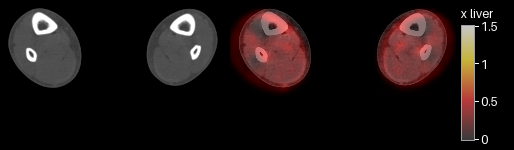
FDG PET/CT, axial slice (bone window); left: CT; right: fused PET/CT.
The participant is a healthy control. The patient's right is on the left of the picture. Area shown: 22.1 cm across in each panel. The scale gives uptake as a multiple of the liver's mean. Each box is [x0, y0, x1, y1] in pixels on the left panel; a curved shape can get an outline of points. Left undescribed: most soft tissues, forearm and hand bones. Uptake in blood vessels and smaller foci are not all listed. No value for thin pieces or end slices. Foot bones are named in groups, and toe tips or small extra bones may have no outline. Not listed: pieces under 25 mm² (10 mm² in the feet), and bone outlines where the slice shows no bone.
Lower legs.
| Structure | Location | Uptake |
|---|---|---|
| left fibula | [190, 44, 201, 59] | - |
| right fibula | [25, 47, 37, 62] | - |
| left tibia | [170, 13, 195, 36] | about 0.2 x liver |
| right tibia | [31, 11, 57, 35] | about 0.3 x liver |